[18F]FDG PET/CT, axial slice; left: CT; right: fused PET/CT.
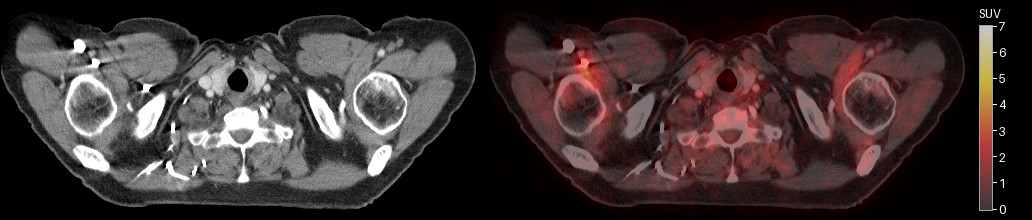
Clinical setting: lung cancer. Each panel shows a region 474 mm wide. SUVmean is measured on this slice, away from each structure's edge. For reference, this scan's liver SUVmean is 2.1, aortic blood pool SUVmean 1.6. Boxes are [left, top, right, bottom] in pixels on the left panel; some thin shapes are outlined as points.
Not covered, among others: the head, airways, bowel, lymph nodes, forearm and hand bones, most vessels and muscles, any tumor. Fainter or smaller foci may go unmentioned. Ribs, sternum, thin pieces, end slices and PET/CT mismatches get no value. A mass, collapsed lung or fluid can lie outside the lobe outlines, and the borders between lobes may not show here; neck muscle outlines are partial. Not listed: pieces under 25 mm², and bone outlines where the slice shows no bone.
Lower neck.
On this slice:
- Left thyroid lobe: [251, 68, 266, 93]
- Right thyroid lobe: [211, 68, 225, 94]
- Left deep back muscles (part): [251, 144, 280, 175]; SUVmean 1.0
- Right deep back muscles (part): [208, 147, 237, 177]; SUVmean 0.8
- Left clavicle: [307, 89, 344, 138]; SUVmean 0.6
- Right clavicle: [128, 94, 163, 138]; SUVmean 0.3
- Left humerus: [353, 72, 406, 133]; SUVmean 0.6
- Right humerus: [65, 74, 117, 136]; SUVmean 0.8
- Left scapula: [369, 145, 391, 175] and [334, 101, 364, 133]; SUVmean 1.2
- Right scapula: [73, 145, 107, 171] and [126, 104, 139, 130]; SUVmean 0.5
- Vertebrae (parts of two levels): [224, 107, 257, 127] and outline 255,124 258,128 276,130 282,141 255,141 243,148 243,155 241,148 231,143 203,146 209,134 222,133 228,125 231,140 235,144 247,144 255,132 251,127 and [238, 170, 248, 181]; SUVmean 1.2
- Right rib: [189, 131, 208, 144]
- Left rib: [269, 120, 291, 137]
A focus of increased uptake lies in the right arm or shoulder, at [92, 62, 103, 82]; peak SUV 3.4 in this picture.